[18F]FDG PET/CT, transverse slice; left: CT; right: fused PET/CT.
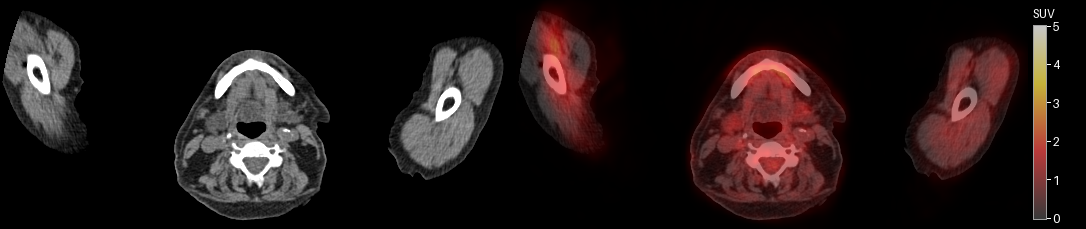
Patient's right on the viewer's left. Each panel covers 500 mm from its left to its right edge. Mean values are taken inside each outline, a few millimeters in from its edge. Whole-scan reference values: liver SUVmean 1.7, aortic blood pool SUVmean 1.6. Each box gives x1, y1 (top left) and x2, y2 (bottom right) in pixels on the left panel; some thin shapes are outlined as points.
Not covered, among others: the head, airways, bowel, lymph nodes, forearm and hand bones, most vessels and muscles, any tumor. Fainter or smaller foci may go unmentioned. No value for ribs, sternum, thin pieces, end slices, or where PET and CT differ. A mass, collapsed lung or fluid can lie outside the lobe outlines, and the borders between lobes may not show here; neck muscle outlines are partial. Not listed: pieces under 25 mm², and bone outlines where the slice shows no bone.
Level of the middle cervical spine.
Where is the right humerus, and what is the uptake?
At x1=28 y1=55 x2=50 y2=94; SUVmean 1.6.
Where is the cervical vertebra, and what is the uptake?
At x1=231 y1=141 x2=282 y2=185; SUVmean 1.4.
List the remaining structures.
Left humerus: x1=435 y1=88 x2=460 y2=121; SUVmean 0.8